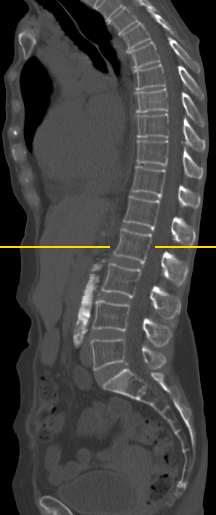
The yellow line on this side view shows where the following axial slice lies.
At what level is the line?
Level: L2.
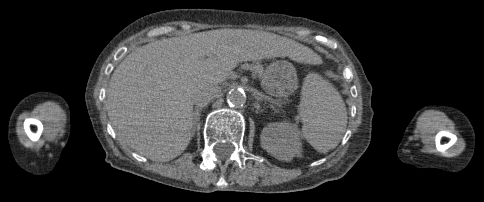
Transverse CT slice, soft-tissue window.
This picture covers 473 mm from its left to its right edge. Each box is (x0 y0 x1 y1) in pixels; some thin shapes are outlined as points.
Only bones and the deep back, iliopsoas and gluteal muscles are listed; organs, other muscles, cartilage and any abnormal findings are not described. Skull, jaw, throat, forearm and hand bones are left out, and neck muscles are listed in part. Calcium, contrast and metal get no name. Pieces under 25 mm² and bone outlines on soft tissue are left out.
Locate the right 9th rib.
At (106 64 111 74).
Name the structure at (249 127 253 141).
Left psoas.
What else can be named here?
Left 11th rib: (343 132 350 143)
Part of L1: (217 176 227 185) and (208 161 214 168)
L2 vertebra: (200 109 262 168)
Right 11th rib: (107 125 114 137)
Right 8th rib: (114 47 125 58)
Right 10th rib: (100 89 103 100)
Left deep back muscles: (232 164 290 186)
Left 9th rib: (351 87 356 95)
Left 8th rib: (343 69 351 78)
Left 12th rib: (311 159 323 165)
Right deep back muscles: (164 162 216 185)
Right humerus: (24 118 42 141)
Left humerus: (435 131 456 151)
Right 12th rib: (134 153 145 161)